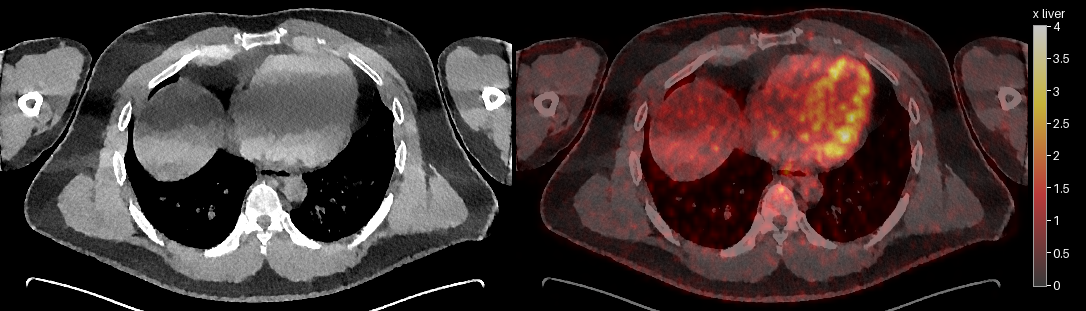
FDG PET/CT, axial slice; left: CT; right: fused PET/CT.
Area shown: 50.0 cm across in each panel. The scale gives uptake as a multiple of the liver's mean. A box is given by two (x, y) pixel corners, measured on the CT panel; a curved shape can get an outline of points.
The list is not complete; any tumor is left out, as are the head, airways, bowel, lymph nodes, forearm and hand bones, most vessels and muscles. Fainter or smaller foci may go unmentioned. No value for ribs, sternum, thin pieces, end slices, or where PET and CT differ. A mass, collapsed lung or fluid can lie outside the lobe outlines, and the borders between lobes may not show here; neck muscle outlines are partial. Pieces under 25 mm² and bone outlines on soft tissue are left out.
Level of the lung bases and upper abdomen.
Outlined structures:
- Liver: (133, 82)-(221, 175); here 1.0 times the whole liver's mean
- Left lower lobe: (292, 153)-(395, 241); mean uptake 0.3 times the liver's
- Right lower lobe: (124, 124)-(255, 247); mean uptake 0.3 times the liver's
- Right middle lobe: (155, 76)-(174, 88)
- Left upper lobe: (338, 92)-(395, 158); mean uptake 0.2 times the liver's
- Myocardium: outline (328, 60) (348, 66) (356, 80) (356, 104) (347, 135) (337, 152) (320, 161) (308, 162) (301, 158) (301, 154) (313, 153) (328, 142) (345, 109) (349, 96) (348, 76) (339, 69) (324, 72) (311, 83) (302, 109) (283, 135) (278, 133) (277, 123) (294, 98) (301, 79); mean uptake 2.0 times the liver's
- Left atrium: (269, 139)-(300, 159); mean uptake 0.9 times the liver's
- Right atrium: (234, 110)-(270, 155); mean uptake 1.1 times the liver's
- Left ventricle: (283, 70)-(348, 153); mean uptake 1.7 times the liver's
- Right ventricle: (243, 54)-(325, 125); mean uptake 1.1 times the liver's
- Aorta: (284, 178)-(307, 201); mean uptake 0.8 times the liver's
- Inferior vena cava: (241, 150)-(263, 158)
- Left deep back muscles: (269, 236)-(319, 273); mean uptake 0.3 times the liver's
- Right deep back muscles: (200, 237)-(259, 275); mean uptake 0.3 times the liver's
- Left humerus: (482, 86)-(506, 109); mean uptake 0.2 times the liver's
- Right humerus: (17, 90)-(42, 115); mean uptake 0.3 times the liver's
- Sternum: (242, 31)-(279, 49)
- Vertebrae (parts of two levels): (242, 184)-(283, 238) and (258, 234)-(271, 244); mean uptake 1.1 times the liver's
- Right ribs: (149, 59)-(185, 87) and (118, 100)-(131, 129) and (114, 151)-(125, 184) and outline (131, 203) (153, 228) (154, 236) (162, 244) (152, 239) (141, 229) (129, 209) and outline (243, 213) (247, 221) (236, 246) (220, 255) (204, 255) (204, 251) (216, 247) (231, 235)
- Left ribs: (349, 54)-(380, 84) and (392, 99)-(402, 122) and (395, 140)-(405, 172) and outline (389, 194) (393, 196) (384, 218) (364, 239) (352, 246) (354, 240) (365, 232) (368, 223) and outline (283, 212) (288, 215) (293, 226) (301, 234) (323, 247) (313, 248) (295, 243) (281, 222) (280, 217)